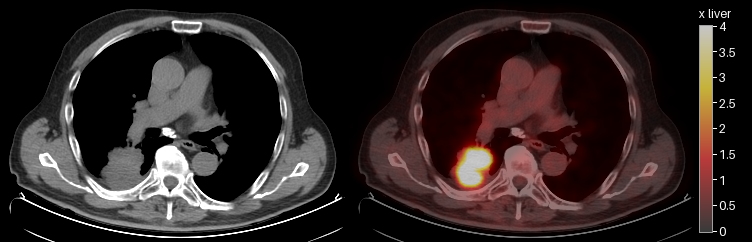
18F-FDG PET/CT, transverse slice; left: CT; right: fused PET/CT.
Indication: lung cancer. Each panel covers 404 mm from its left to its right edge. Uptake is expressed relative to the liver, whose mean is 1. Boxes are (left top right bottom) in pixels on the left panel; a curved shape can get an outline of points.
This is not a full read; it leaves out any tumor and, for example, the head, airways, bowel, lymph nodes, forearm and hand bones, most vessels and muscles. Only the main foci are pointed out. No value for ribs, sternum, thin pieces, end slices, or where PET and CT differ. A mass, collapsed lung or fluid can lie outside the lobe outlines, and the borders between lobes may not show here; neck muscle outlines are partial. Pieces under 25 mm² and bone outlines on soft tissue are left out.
Thoracic level.
Left lower lobe (195 148 263 200): mean uptake 0.3 times the liver's. Right lower lobe, outline 126,131 126,139 131,143 115,143 112,150 108,151 109,157 104,158 104,180 109,186 105,185 87,168 80,142 100,140 and outline 160,137 167,137 171,141 160,145 154,151 147,171 136,181 138,174 143,170 142,167 149,163 149,158 146,151 135,144 140,144 145,139 156,140, mean uptake 0.3 times the liver's. The right middle lobe is at (73 85 139 141), mean uptake 0.3 times the liver's. The left upper lobe is at (190 34 280 166), mean uptake 0.2 times the liver's. The right upper lobe is at (77 31 180 98), mean uptake 0.1 times the liver's. Aorta (153 58 182 89) and (192 151 217 176): mean uptake 0.6 times the liver's. The pulmonary artery is at (139 69 207 127), mean uptake 0.6 times the liver's. Left deep back muscles, (173 199 200 218), mean uptake 0.3 times the liver's. The right deep back muscles are at (137 196 165 215), mean uptake 0.5 times the liver's. Left scapula: outline 299,163 305,163 307,165 306,170 301,175 289,176 270,193 261,197 254,197 256,194 273,190. Right scapula at outline 44,153 47,153 56,162 59,171 66,179 77,185 88,187 91,191 70,183 54,167 43,165 40,161 40,155. Sternum at (172 20 201 33). The vertebrae (parts of two levels) are at (157 147 187 175) and outline 159,169 181,175 184,186 198,204 190,204 181,195 167,196 159,193 140,199 140,194 157,181 and (167 202 171 218). Right ribs at (94 36 121 57) and (69 72 79 90) and (66 105 72 123) and (70 138 79 162) and outline 152,169 154,181 134,199 105,198 88,181 91,179 107,191 126,191 146,179. Left ribs at (258 51 278 81) and (280 98 286 118) and (274 135 283 158) and (250 172 267 194) and outline 190,174 193,182 205,195 228,204 226,209 201,207 199,199 186,183.
A focus of increased uptake lies in the chest, right of the midline, next to the right lower lobe and a right rib, at (105 144 145 188); peak above 4 times the liver's mean, the top of the scale.